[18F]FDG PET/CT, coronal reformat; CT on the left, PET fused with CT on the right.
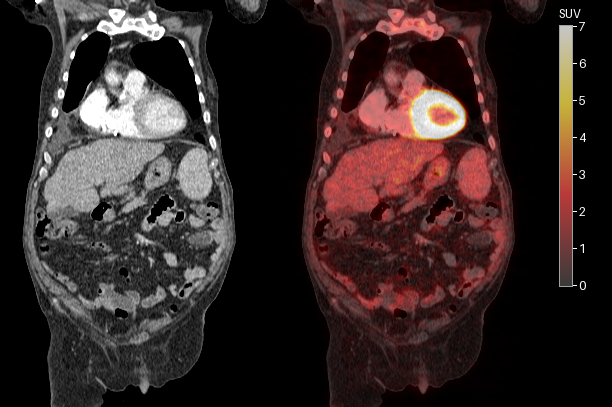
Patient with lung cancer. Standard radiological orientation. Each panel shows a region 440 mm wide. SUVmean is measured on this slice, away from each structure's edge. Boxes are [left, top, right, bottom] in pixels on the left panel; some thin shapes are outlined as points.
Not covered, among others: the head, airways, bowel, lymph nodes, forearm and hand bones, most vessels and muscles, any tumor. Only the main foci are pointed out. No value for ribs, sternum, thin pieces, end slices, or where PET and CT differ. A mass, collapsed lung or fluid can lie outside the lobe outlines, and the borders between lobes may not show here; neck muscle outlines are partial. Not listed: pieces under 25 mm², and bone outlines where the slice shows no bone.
The plane lies in the front part of the trunk.
Structures:
- Gallbladder: [49, 206, 78, 218]; SUVmean about 1.4
- Liver: [44, 139, 164, 213]
- Left lower lobe: [195, 135, 202, 142]
- Right middle lobe: [62, 94, 82, 112]
- Left upper lobe: [131, 38, 198, 115]; SUVmean about 0.3
- Right upper lobe: [65, 34, 108, 100]; SUVmean about 0.3
- Pancreas: [121, 191, 146, 211]; SUVmean about 1.4
- Spleen: [176, 148, 211, 198]
- Stomach: [143, 156, 170, 188] and [103, 208, 115, 220] and [121, 189, 134, 202]
- Myocardium: [134, 92, 186, 136]; over SUV 7, where the scale ends
- Right atrium: [80, 88, 112, 134]; SUVmean about 1.8
- Left ventricle: [148, 99, 181, 130]; SUVmean about 4.2
- Right ventricle: [112, 83, 150, 140]; SUVmean about 2.4
- Aorta: [105, 71, 118, 85] and [119, 96, 123, 100]
- Portal and splenic vein: [95, 180, 102, 185]
- Pulmonary artery: [124, 71, 143, 83]; SUVmean about 1.4
- Left clavicle: [149, 11, 155, 22]
- Right clavicle: [109, 9, 124, 23]; SUVmean about 2.2
- Sternum: [115, 19, 153, 37]
- Right ribs: [97, 23, 106, 31] and [81, 34, 86, 40] and [70, 53, 73, 59] and [63, 73, 67, 80] and [58, 90, 64, 98] and [52, 109, 57, 117] and [46, 128, 51, 136] and [44, 152, 50, 162] and [39, 167, 42, 173]
- Left ribs: [179, 41, 184, 48] and [188, 58, 192, 67] and [195, 75, 198, 83] and [199, 94, 203, 102] and [203, 113, 209, 123] and [209, 137, 214, 147]